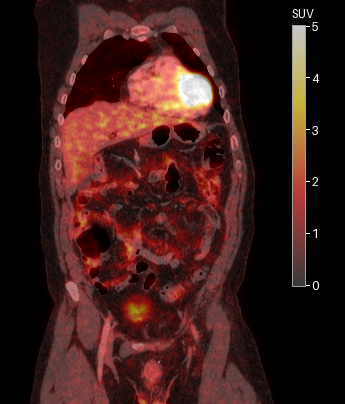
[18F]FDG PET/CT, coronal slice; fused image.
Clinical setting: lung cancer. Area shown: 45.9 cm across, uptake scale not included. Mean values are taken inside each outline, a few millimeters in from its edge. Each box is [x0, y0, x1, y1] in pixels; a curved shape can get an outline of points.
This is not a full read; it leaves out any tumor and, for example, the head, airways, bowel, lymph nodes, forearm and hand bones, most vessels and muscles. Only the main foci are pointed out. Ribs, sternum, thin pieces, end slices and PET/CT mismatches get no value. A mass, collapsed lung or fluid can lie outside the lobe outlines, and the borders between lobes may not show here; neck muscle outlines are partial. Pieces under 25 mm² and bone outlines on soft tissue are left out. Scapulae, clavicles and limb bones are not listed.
The plane lies in the front part of the trunk.
Outlined structures:
Gallbladder: [76, 151, 92, 192]; SUVmean 1.7, similar to the liver
Liver: outline 98,100 111,104 122,102 142,109 147,113 157,113 181,120 172,124 158,125 151,128 149,132 111,143 92,154 86,150 82,151 75,158 77,188 70,195 67,195 62,183 65,176 62,149 60,148 60,136 62,135 64,118 73,109 88,106; SUVmean 2.0
Right middle lobe: [64, 64, 129, 113]; SUVmean 0.6, well below the liver
Left upper lobe: outline 163,32 181,36 204,64 218,89 218,103 222,110 215,106 213,86 201,74 187,67 176,53 172,44 163,37; SUVmean 0.5, well below the liver
Right upper lobe: [84, 34, 149, 67]; SUVmean 0.5, well below the liver
Stomach: [139, 121, 205, 147]; SUVmean 0.6, well below the liver
Myocardium: [179, 76, 212, 113]; above SUV 5, the top of the scale
Right atrium: [126, 68, 143, 101]; SUVmean 1.8, similar to the liver
Left ventricle: [191, 83, 207, 110]; above SUV 5, the top of the scale
Right ventricle: [142, 55, 194, 116]; SUVmean 2.2, similar to the liver
Left iliac or femoral artery: [190, 323, 197, 342]
Right iliac or femoral artery: [98, 318, 110, 357]
Right iliac or femoral vein: [106, 330, 113, 354]
Left iliopsoas: [207, 300, 220, 329]
Right iliopsoas: [78, 296, 100, 349]; SUVmean 0.8
Right hip bone: [65, 281, 78, 300] and [131, 343, 142, 349]; SUVmean 1.0
Sternum: [131, 24, 148, 40]
Right ribs: [103, 29, 108, 37] and [81, 54, 86, 63] and [70, 73, 73, 83] and [60, 94, 66, 102] and [57, 113, 61, 123] and [54, 136, 59, 145] and [55, 159, 59, 168]
Left ribs: [173, 25, 177, 32] and [194, 48, 199, 54] and [207, 64, 213, 75] and [219, 85, 223, 97] and [224, 109, 229, 121] and [231, 135, 237, 148] and [236, 159, 239, 162]